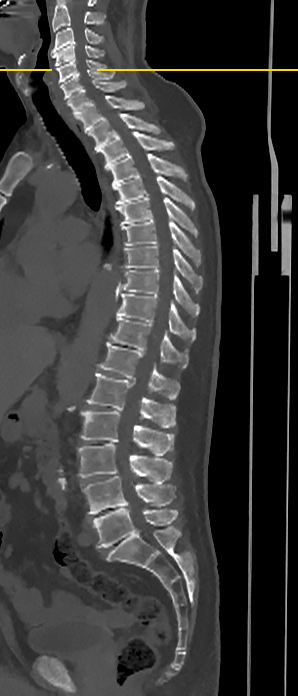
Sagittal CT along the spine; the yellow line, broken over the vertebra, marks the level of the next picture.
The slice is at C5.
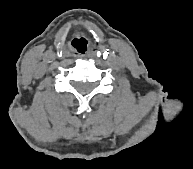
Transverse CT slice, soft-tissue window.
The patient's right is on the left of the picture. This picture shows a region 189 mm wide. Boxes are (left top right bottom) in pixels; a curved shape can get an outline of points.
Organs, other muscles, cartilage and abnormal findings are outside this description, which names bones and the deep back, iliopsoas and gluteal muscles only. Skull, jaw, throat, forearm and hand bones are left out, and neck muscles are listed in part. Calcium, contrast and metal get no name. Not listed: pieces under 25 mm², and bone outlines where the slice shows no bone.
| Structure | Location |
|---|---|
| C5 | (55 59 111 112) |
| part of C6 | (100 75 111 83) and (55 76 65 82) |